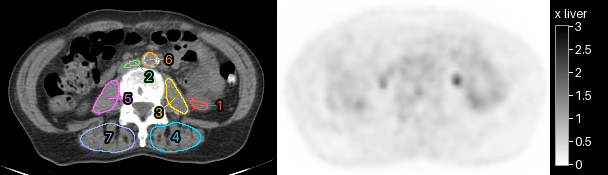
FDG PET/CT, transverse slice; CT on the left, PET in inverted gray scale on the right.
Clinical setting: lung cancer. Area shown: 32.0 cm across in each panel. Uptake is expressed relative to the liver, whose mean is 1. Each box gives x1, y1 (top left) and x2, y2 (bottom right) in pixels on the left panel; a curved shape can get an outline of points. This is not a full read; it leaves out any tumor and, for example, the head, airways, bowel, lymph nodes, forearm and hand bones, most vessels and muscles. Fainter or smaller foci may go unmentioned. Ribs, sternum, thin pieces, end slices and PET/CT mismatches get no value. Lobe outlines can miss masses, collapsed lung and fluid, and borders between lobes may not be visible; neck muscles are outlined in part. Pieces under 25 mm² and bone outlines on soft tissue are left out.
Abdomen.
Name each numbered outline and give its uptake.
1: left kidney
2: IVC
3: left psoas muscle, about 0.3 x liver
4: left paraspinal muscles, about 0.3 x liver
5: right psoas muscle, about 0.3 x liver
6: aorta
7: right paraspinal muscles, about 0.3 x liver
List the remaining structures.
Right kidney: x1=81 y1=105 x2=86 y2=110
Vertebrae (parts of two levels): x1=119 y1=69 x2=167 y2=124 and outline 128,113 135,115 141,123 152,114 159,118 159,123 151,123 145,127 146,136 143,146 140,144 138,126 134,122 126,120; about 0.6 x liver